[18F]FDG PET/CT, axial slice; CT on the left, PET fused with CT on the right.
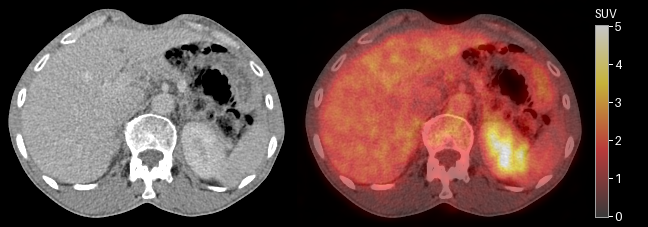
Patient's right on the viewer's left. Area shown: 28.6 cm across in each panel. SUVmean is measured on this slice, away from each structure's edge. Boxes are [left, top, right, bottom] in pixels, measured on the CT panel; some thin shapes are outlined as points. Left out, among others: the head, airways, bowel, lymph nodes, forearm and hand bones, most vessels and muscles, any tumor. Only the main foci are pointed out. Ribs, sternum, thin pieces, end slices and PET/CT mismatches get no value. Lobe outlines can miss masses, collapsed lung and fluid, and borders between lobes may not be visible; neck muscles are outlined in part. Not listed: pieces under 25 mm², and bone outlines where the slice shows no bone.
Abdomen.
On this slice:
- Left adrenal: [182, 102, 191, 116]
- Right adrenal: [115, 120, 121, 127]
- Left kidney: [182, 122, 225, 178]; mean SUV 3.7, above the liver
- Right kidney: [111, 142, 117, 153]
- Liver: [23, 26, 199, 181]; mean SUV 2.0
- Pancreas: [148, 57, 184, 79]; mean SUV 1.7, similar to the liver
- Spleen: [217, 122, 267, 184]; mean SUV 1.7, similar to the liver
- Aorta: [151, 93, 174, 113]; mean SUV 2.0, similar to the liver
- IVC: [112, 86, 144, 119]; mean SUV 1.6, below the liver
- Portal or splenic vein: [118, 71, 136, 81] and [177, 80, 185, 92]
- Left paraspinal muscles: [157, 176, 214, 208]; mean SUV 0.7
- Right paraspinal muscles: [72, 177, 141, 208]; mean SUV 0.7
- Vertebrae (parts of two levels): [126, 114, 176, 181] and [135, 166, 164, 198]; mean SUV 2.2
- Right ribs: [61, 34, 73, 42] and [35, 54, 48, 70] and [18, 88, 25, 105] and [17, 134, 25, 156] and [43, 176, 56, 187]
- Left ribs: [251, 62, 262, 75] and [266, 94, 271, 107] and [269, 137, 276, 155] and [240, 176, 254, 187]
Increased uptake in or close to the left kidney lies at [193, 134, 214, 168] and [220, 150, 226, 161]; brightest of these: peak above the display maximum of SUV 5.